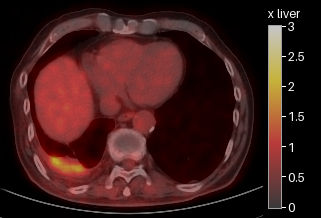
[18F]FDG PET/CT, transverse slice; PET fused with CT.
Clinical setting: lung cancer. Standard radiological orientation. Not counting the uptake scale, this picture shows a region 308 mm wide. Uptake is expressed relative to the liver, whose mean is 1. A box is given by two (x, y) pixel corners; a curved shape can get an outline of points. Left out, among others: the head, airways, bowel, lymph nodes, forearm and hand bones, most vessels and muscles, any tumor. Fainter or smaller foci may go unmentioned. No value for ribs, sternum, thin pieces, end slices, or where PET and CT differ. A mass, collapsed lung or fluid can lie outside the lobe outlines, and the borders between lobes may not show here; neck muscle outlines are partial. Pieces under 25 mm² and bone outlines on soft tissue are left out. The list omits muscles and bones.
Lower chest and upper abdomen.
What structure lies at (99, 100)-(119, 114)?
Inferior vena cava.
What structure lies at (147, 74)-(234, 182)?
Left lower lobe, mean uptake 0.2 times the liver's.
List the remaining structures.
Liver: (34, 59)-(92, 140); mean uptake on this slice 1.0 times the whole liver's mean
Left upper lobe: (167, 31)-(228, 87); mean uptake 0.1 times the liver's
Right atrium: (82, 61)-(123, 102); mean uptake 0.6 times the liver's
Right lower lobe: outline (37, 69) (38, 71) (32, 83) (34, 118) (43, 134) (51, 140) (68, 145) (78, 140) (87, 131) (93, 120) (113, 120) (114, 126) (106, 133) (104, 149) (91, 172) (90, 168) (80, 160) (72, 159) (54, 151) (46, 151) (43, 146) (41, 148) (41, 142) (39, 141) (32, 116) (32, 106) (30, 105) (28, 91) (30, 73) and (52, 170)-(88, 182); mean uptake 0.4 times the liver's
Aorta: (133, 110)-(156, 134); mean uptake 0.8 times the liver's
Left ventricle: (133, 47)-(178, 100); mean uptake 0.7 times the liver's
Myocardium: outline (164, 41) (176, 44) (182, 51) (185, 59) (183, 78) (168, 100) (158, 105) (146, 105) (129, 93) (126, 81) (139, 58) (155, 43)
Right middle lobe: outline (79, 31) (95, 31) (96, 34) (76, 41) (63, 53) (33, 70) (39, 59) (58, 40) (71, 32)
Right ventricle: (96, 39)-(155, 84); mean uptake 0.7 times the liver's
Focal uptake in the lower chest or upper abdomen, right of the midline, at (53, 159)-(57, 163): peak uptake 2.1 times the liver's mean. A focus of increased uptake lies in the chest, right of the midline, next to the right lower lobe, at (51, 156)-(61, 159); peak uptake 1.7 times the liver's mean.